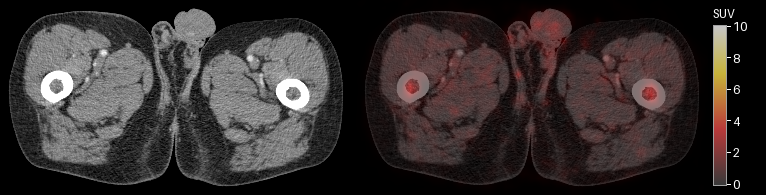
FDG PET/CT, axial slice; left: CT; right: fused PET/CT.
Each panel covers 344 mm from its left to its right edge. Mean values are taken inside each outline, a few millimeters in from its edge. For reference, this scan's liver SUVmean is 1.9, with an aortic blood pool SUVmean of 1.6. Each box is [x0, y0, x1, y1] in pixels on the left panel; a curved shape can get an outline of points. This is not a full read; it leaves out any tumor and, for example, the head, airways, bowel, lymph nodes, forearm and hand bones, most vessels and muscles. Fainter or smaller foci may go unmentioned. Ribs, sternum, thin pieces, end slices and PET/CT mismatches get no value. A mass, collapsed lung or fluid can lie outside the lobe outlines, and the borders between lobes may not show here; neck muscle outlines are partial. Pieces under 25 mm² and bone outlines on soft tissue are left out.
Level of the upper thighs, below the pelvic bones.
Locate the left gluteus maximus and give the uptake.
At [234, 119, 303, 167]; SUVmean 0.4.
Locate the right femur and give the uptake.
At [41, 70, 72, 102]; SUVmean 1.4.
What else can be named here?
Right gluteus maximus: [46, 117, 106, 162]; SUVmean 0.5
Left femur: [276, 78, 309, 109]; SUVmean 1.6